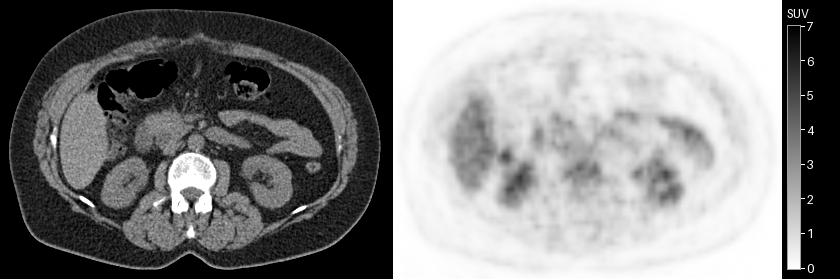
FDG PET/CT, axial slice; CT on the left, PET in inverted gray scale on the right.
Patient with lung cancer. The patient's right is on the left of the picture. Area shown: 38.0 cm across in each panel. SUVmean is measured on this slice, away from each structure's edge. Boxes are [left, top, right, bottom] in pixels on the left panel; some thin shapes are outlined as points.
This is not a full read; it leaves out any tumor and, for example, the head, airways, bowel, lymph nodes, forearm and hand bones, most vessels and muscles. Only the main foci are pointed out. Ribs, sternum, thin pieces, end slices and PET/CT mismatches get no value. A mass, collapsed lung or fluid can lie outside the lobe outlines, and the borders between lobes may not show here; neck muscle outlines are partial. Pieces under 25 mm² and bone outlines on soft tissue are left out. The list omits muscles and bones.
Abdominal level.
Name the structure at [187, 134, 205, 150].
Aorta, SUVmean 1.8.
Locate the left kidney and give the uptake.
At [242, 154, 292, 207]; SUVmean 3.1.
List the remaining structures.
Inferior vena cava: [161, 140, 178, 153]
Liver: [59, 93, 108, 189]; SUVmean 3.1
Right kidney: [101, 157, 146, 207]; SUVmean 3.3
Pancreas: [149, 111, 186, 139]; SUVmean 2.2
Increased uptake in or close to the right kidney lies at [123, 174, 129, 184]; peak SUV 5.5 in this picture.